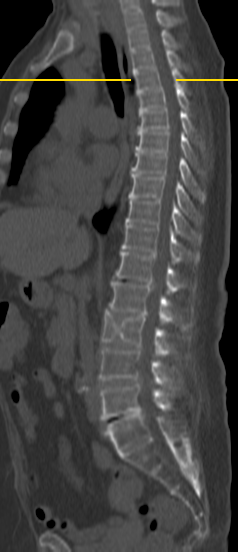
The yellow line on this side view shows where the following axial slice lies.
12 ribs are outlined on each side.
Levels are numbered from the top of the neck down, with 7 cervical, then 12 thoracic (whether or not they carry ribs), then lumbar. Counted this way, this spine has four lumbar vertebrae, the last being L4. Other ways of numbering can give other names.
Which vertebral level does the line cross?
The line runs through the body of T4.
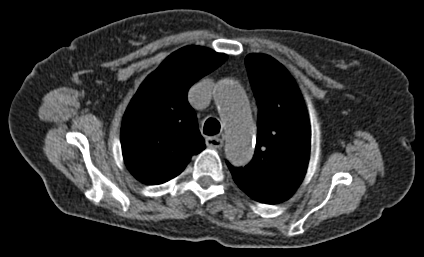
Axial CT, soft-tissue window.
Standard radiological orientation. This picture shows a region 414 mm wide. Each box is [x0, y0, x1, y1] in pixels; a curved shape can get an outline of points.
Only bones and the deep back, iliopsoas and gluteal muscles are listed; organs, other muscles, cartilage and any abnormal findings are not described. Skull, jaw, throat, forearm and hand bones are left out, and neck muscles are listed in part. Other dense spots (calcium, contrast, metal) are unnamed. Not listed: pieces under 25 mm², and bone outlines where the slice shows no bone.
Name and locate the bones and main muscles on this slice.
T4 vertebra at [172, 149, 224, 202]. Left 3rd rib at outline 309,103 316,118 319,140 313,173 307,184 303,184 311,159 312,129. Left 4th rib at [251, 203, 282, 216]. The right 3rd rib is at [114, 140, 122, 168]. Right 4th rib at [143, 178, 177, 194]. Sternum at [213, 39, 242, 54]. The left scapula is at outline 338,172 347,173 351,181 348,184 336,184 328,199 303,221 303,230 290,233 293,224 326,198 332,178. The right scapula is at outline 69,132 85,136 91,162 127,197 126,208 109,193 107,186 103,187 105,193 99,200 86,195 92,187 92,180 80,149 67,141. The left deep back muscles are at [206, 197, 241, 219]. Right deep back muscles: [169, 192, 197, 211].